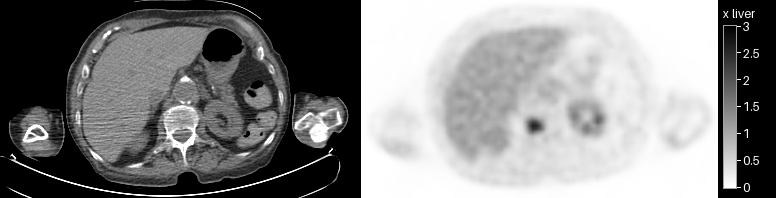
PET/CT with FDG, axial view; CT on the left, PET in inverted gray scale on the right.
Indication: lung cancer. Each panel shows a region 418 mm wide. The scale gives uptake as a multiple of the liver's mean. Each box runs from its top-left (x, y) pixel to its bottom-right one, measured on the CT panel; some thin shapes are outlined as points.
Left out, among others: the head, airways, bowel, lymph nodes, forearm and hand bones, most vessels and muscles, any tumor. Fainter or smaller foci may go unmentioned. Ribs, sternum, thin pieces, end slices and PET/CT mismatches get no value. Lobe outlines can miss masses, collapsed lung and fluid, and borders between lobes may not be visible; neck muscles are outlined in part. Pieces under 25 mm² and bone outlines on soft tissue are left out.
Abdomen.
The left adrenal gland is at (202, 88) to (210, 99). Right adrenal gland at (148, 105) to (156, 117). Left kidney, (205, 100) to (242, 137), mean uptake 1.2 times the liver's. Right kidney: (129, 134) to (147, 152). Liver (83, 27) to (209, 161): here 1.0 times the whole liver's mean. The pancreas is at (221, 84) to (237, 105). Stomach, (201, 27) to (245, 88), mean uptake 0.4 times the liver's. Aorta (173, 79) to (196, 101): mean uptake 0.9 times the liver's. Inferior vena cava at (150, 91) to (164, 105). Left deep back muscles, (189, 146) to (233, 170), mean uptake 0.3 times the liver's. Right deep back muscles (140, 153) to (181, 175): mean uptake 0.4 times the liver's. Left psoas: (200, 124) to (203, 131). Right psoas: (159, 127) to (161, 135). The left humerus is at (296, 109) to (340, 128), mean uptake 0.2 times the liver's. Right humerus (24, 124) to (46, 142): mean uptake 0.2 times the liver's. Vertebra, (155, 106) to (200, 163), mean uptake 0.5 times the liver's outside the focus. The right ribs are at (82, 74) to (87, 77) and (77, 84) to (81, 93) and (76, 111) to (79, 123) and (90, 150) to (100, 160) and (129, 164) to (141, 168). Left ribs at (270, 68) to (274, 73) and (279, 92) to (282, 101) and (265, 133) to (274, 144) and (235, 152) to (248, 156).
Focal uptake in the spine, at (168, 121) to (178, 130): peak uptake 2.6 times the liver's mean.